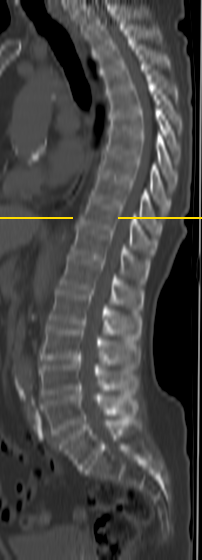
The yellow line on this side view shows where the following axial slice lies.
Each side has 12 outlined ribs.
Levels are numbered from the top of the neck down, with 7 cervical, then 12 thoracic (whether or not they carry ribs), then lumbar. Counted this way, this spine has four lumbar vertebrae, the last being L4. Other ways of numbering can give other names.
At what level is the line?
The line crosses the T10 vertebral body.
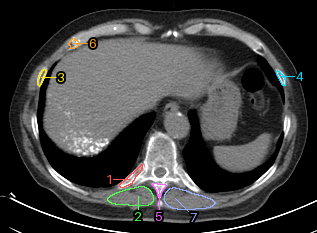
CT, axial slice, soft-tissue window.
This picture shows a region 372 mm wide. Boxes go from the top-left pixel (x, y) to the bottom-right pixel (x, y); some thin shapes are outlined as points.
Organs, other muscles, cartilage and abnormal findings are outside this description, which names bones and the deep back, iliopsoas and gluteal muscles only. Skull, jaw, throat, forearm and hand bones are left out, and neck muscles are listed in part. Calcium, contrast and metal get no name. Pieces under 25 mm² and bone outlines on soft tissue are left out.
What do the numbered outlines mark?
1: right 10th rib
2: right deep back muscles
3: right 7th rib
4: left 7th rib
5: T9 vertebra
6: right 6th rib
7: left deep back muscles
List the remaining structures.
T10 vertebra: (135, 134) to (179, 185)
Left 6th rib: (254, 44) to (264, 54)
Left 8th rib: (283, 117) to (289, 136)
Left 9th rib: (246, 166) to (275, 191)
Left 10th rib: (178, 167) to (198, 190)
Right 8th rib: (32, 116) to (38, 138)
Right 9th rib: (49, 169) to (86, 194)